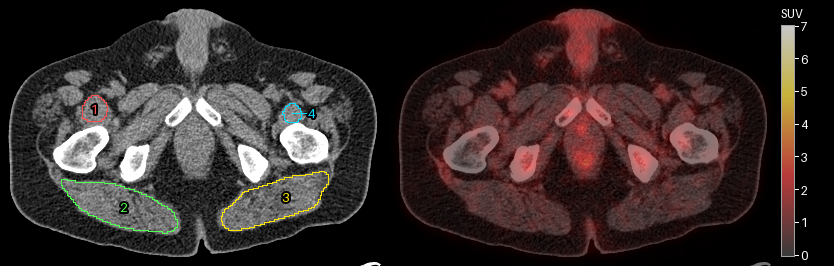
[18F]FDG PET/CT, transverse slice; CT on the left, PET fused with CT on the right.
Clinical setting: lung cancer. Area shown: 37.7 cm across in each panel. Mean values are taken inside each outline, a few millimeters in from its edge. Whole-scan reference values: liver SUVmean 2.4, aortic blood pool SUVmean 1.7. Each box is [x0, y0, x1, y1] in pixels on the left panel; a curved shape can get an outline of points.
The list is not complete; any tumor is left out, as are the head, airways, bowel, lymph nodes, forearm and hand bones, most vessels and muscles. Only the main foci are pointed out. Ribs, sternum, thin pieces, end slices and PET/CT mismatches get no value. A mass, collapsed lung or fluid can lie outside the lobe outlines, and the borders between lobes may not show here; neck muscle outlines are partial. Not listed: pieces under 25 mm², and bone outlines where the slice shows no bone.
The slice passes through the pelvis.
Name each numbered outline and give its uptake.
1: right iliopsoas, SUVmean 0.7
2: right gluteus maximus, SUVmean 0.6
3: left gluteus maximus, SUVmean 0.6
4: left iliopsoas, SUVmean 1.0
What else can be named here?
Left ischium: [238, 145, 268, 181]; SUVmean 1.7
Left pubic bone: [196, 99, 221, 125]; SUVmean 1.6
Right ischium: [121, 145, 149, 181]; SUVmean 1.7
Right pubic bone: [165, 99, 191, 125]; SUVmean 1.7
Left femur: [280, 123, 328, 163]; SUVmean 0.8
Right femur: [54, 125, 108, 172]; SUVmean 0.5